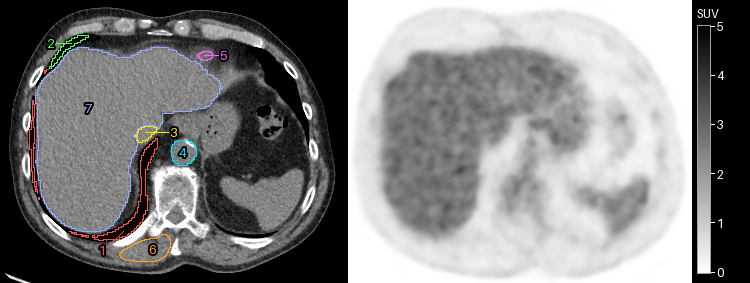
[18F]FDG PET/CT, transverse slice; left: CT; right: PET, darker meaning more uptake.
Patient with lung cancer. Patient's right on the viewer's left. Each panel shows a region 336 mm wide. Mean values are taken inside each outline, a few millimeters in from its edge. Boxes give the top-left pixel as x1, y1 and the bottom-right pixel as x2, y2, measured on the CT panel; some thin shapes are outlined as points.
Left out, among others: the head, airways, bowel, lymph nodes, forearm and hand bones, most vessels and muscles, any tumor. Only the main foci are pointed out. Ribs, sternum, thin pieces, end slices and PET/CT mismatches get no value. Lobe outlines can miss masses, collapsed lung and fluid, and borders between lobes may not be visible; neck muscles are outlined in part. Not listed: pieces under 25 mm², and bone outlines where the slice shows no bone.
Lower chest and upper abdomen.
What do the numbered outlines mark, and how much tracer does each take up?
1: right lower lobe
2: right middle lobe
3: inferior vena cava
4: aorta, SUVmean 1.7, below the liver
5: right ventricle
6: right deep back muscles, SUVmean 0.5
7: liver, SUVmean 2.6
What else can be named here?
Left lower lobe: outline 278,89 297,90 300,106 307,120 307,133 294,107 281,96
Left upper lobe: x1=255 y1=49 x2=296 y2=89
Spleen: x1=220 y1=169 x2=302 y2=230; SUVmean 1.9, below the liver
Stomach: x1=194 y1=103 x2=239 y2=153; SUVmean 2.3, similar to the liver
Left deep back muscles: x1=182 y1=234 x2=239 y2=261; SUVmean 0.6
Vertebrae (parts of two levels): x1=149 y1=168 x2=205 y2=237 and x1=171 y1=240 x2=179 y2=254; SUVmean 1.9
Right ribs: x1=29 y1=68 x2=42 y2=87 and x1=23 y1=113 x2=30 y2=131 and x1=23 y1=155 x2=29 y2=177 and outline 152,213 155,214 152,223 139,236 126,244 114,245 117,241 133,233 and x1=43 y1=215 x2=68 y2=239
Left ribs: x1=285 y1=63 x2=297 y2=78 and x1=303 y1=104 x2=311 y2=119 and x1=309 y1=141 x2=317 y2=159 and x1=302 y1=188 x2=314 y2=212 and x1=232 y1=238 x2=271 y2=247